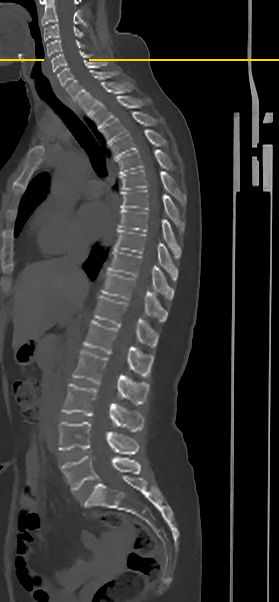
The yellow line on this side view shows where the following axial slice lies.
The line runs through the body of C5.
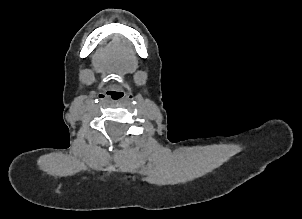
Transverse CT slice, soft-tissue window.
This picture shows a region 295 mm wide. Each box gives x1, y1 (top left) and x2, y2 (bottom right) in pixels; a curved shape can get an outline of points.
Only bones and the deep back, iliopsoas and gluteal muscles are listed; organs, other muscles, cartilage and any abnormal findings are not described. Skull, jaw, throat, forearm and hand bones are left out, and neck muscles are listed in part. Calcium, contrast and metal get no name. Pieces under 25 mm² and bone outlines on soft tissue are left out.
[{"structure": "C5 vertebra", "location": "x1=90 y1=107 x2=142 y2=134 and x1=131 y1=130 x2=142 y2=134"}, {"structure": "part of C6", "location": "x1=131 y1=126 x2=141 y2=131"}, {"structure": "left deep back muscles (part)", "location": "x1=124 y1=158 x2=128 y2=163"}]